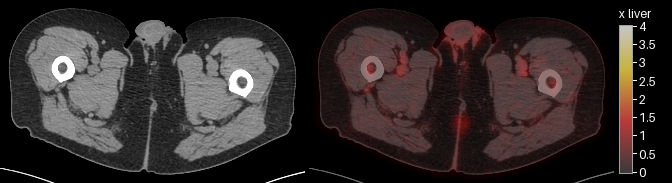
FDG PET/CT, axial slice; left: CT; right: fused PET/CT.
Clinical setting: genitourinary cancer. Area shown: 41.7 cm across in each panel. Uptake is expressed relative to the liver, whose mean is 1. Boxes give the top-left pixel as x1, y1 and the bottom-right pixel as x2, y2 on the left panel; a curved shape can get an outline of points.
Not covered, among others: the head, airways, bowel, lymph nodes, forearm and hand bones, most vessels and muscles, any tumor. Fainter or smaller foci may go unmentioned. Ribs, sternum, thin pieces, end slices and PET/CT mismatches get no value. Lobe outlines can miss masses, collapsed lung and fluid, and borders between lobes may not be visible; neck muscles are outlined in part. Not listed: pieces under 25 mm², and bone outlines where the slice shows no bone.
Level of the upper thighs, below the pelvic bones.
| Structure | Location | Uptake |
|---|---|---|
| left gluteus maximus | x1=180 y1=107 x2=263 y2=158 | mean uptake 0.3 times the liver's |
| right gluteus maximus | x1=42 y1=100 x2=117 y2=150 | mean uptake 0.3 times the liver's |
| left femur | x1=229 y1=69 x2=252 y2=96 | mean uptake 0.5 times the liver's |
| right femur | x1=51 y1=55 x2=74 y2=81 | mean uptake 0.5 times the liver's |